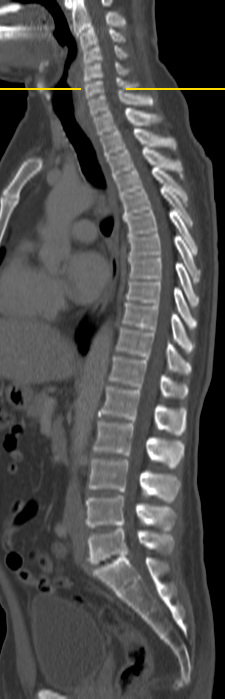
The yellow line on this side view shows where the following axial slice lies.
The line crosses the C6 vertebral body.
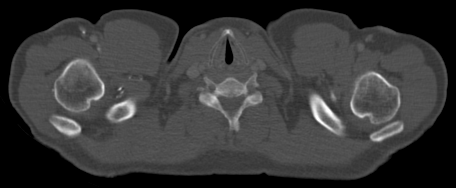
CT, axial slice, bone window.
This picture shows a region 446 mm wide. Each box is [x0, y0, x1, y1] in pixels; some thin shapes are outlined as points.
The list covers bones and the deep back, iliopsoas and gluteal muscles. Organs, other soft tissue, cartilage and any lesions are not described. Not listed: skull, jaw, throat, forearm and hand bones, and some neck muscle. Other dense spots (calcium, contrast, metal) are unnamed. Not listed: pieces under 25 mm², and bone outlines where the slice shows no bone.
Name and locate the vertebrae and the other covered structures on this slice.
C6 vertebra: [204, 74, 259, 96] and outline 201,97 219,103 230,115 234,114 246,99 260,102 244,107 237,119 239,128 230,130 229,120 223,112 201,102. The part of C7 is at [247, 92, 262, 101] and [200, 92, 219, 102]. The left clavicle is at [309, 92, 345, 134]. Right clavicle: [105, 96, 137, 122]. Left humerus at [350, 70, 400, 125]. The right humerus is at [53, 57, 104, 113]. The left scapula is at [370, 120, 403, 141] and [330, 92, 335, 100]. Right scapula: [51, 115, 80, 137]. Left deep back muscles (part) at [241, 115, 262, 142]. Right deep back muscles (part) at [190, 115, 222, 141].